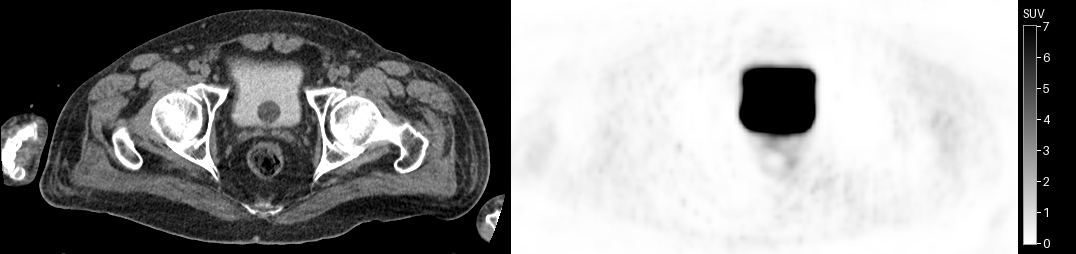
18F-FDG PET/CT, transverse slice; CT on the left, PET in inverted gray scale on the right.
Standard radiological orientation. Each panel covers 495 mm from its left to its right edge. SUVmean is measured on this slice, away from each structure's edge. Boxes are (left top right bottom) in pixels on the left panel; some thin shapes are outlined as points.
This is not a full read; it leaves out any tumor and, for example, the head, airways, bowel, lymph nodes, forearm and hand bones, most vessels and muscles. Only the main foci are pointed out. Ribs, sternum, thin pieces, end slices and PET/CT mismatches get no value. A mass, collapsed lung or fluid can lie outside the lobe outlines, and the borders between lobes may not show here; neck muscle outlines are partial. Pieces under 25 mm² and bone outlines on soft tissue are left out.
Pelvis.
On this slice:
Urinary bladder: (261 104 276 121) and (264 80 284 94); peak above SUV 7, the top of the scale
Left external iliac or femoral artery: (338 64 350 76)
Right external iliac or femoral artery: (189 60 199 70)
Left external iliac or femoral vein: (328 69 339 80)
Right external iliac or femoral vein: (200 64 210 76)
Left gluteus maximus: outline 437,160 450,164 451,183 447,190 368,194 337,203 308,219 284,219 284,214 292,207 324,187 372,175 410,177; SUVmean 0.3
Right gluteus maximus: outline 91,154 100,155 120,174 176,177 203,184 236,204 239,213 233,219 223,219 191,203 160,194 91,185 81,176 81,167; SUVmean 0.3
Right gluteus medius: (91 111 113 151); SUVmean 0.6
Left iliopsoas: (354 69 388 100); SUVmean 0.2
Right iliopsoas: (149 61 190 85); SUVmean 0.1
Left hip bone around the acetabulum: (305 88 363 179); SUVmean 0.1
Right hip bone around the acetabulum: outline 198,83 228,88 225,98 215,108 209,126 208,152 214,175 179,155 169,145 172,140 185,139 195,129 198,107 186,93 187,88; SUVmean 0.1
Coccyx or lowest sacrum: (245 203 281 213)
Left femur: (331 95 427 172); SUVmean 0.1
Right femur: (148 91 201 143) and (112 128 141 168); SUVmean 0.1
On PET there is increased uptake at (228 66 304 137), in or next to the urinary bladder (peak above SUV 7, the top of the scale).